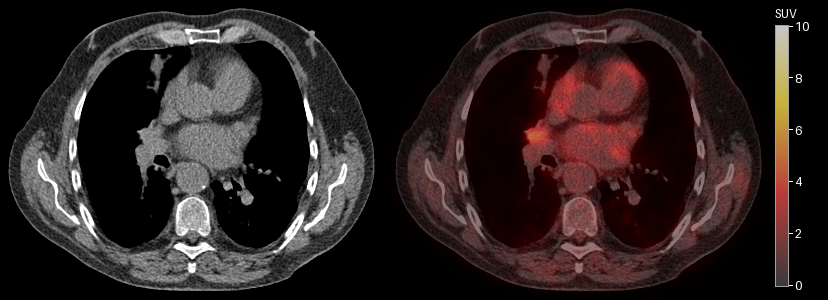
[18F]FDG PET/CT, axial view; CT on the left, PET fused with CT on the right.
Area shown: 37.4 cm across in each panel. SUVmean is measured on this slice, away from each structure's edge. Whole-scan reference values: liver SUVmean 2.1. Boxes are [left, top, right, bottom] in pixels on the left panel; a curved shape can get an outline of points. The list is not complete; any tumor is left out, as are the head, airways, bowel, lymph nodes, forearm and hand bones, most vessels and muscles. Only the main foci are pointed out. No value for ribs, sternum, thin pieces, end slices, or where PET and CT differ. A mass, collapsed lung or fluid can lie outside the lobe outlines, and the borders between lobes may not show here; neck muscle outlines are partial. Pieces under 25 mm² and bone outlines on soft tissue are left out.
Thoracic level.
On this slice:
Left lower lobe: [211, 182, 296, 249]; SUVmean about 0.7, well below the liver
Right lower lobe: [92, 165, 173, 247]; SUVmean about 0.6, well below the liver
Right middle lobe: [115, 87, 158, 153]
Left upper lobe: [237, 42, 308, 204]; SUVmean about 0.4, well below the liver
Right upper lobe: [78, 48, 187, 201]; SUVmean about 0.4, well below the liver
Left atrium: [180, 127, 234, 158]; SUVmean about 2.1, similar to the liver
Right atrium: [163, 76, 182, 107]; SUVmean about 2.8, above the liver
Aorta: [177, 82, 213, 118] and [177, 162, 208, 193]; SUVmean about 1.6, below the liver
Junction of the right ventricular outflow tract and the main pulmonary artery: [209, 60, 250, 109]; SUVmean about 2.2, similar to the liver
Pulmonary artery: [145, 142, 162, 156]
Left deep back muscles: [198, 254, 239, 275]; SUVmean about 1.2
Right deep back muscles: [149, 251, 187, 273]; SUVmean about 1.2
Left scapula: outline 344,164 346,166 345,178 332,188 323,216 306,229 305,226 318,215 327,203 328,188 338,178
Right scapula: outline 39,160 41,160 49,178 56,184 58,204 65,212 76,217 77,223 57,207 53,185 45,180 38,171
Sternum: [185, 29, 219, 43]
Vertebrae (parts of two levels): [177, 197, 210, 235] and [174, 244, 214, 258] and [188, 264, 194, 272]; SUVmean about 1.4
Right ribs: [75, 93, 85, 119] and [69, 139, 76, 161] and [72, 166, 79, 190] and [80, 203, 97, 238]
Left ribs: [305, 99, 312, 126] and [310, 140, 316, 158] and [308, 172, 316, 195] and [274, 213, 303, 252]
A focus of increased uptake lies in the chest, right of the midline, next to the right middle lobe and the pulmonary artery, at [140, 125, 160, 143]; peak SUV 4.8 in this picture.